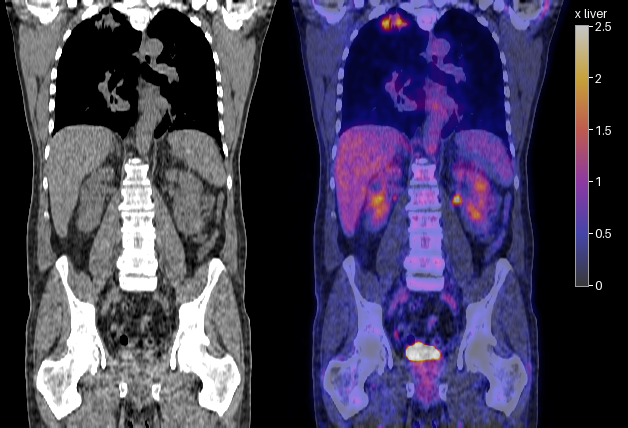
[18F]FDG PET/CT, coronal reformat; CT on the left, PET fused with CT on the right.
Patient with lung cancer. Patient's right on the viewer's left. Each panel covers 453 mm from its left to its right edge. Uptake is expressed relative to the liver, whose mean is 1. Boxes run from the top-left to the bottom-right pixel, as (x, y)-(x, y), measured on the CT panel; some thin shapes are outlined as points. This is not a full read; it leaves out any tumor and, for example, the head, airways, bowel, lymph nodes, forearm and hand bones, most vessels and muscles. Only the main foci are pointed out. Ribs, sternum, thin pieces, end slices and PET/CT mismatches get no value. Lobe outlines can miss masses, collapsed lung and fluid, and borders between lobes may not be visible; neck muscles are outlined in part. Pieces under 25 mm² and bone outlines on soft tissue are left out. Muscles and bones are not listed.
The plane lies in the middle of the trunk.
Right adrenal gland: (117, 144)-(119, 155). Urinary bladder, (120, 350)-(152, 358), peak above 2.5 times the liver's mean, the top of the scale. The left kidney is at (165, 169)-(202, 230), mean uptake 1.1 times the liver's. Right kidney: (76, 166)-(113, 230). The liver is at (47, 125)-(112, 236), mean uptake on this slice 1.0 times the whole liver's mean. The left lower lobe is at (155, 87)-(220, 143), mean uptake 0.4 times the liver's. Right lower lobe (54, 94)-(136, 136) and (117, 56)-(138, 99) and (97, 72)-(103, 80) and (109, 69)-(112, 71): mean uptake 0.4 times the liver's. Right middle lobe: (56, 78)-(99, 102). Left upper lobe (147, 9)-(216, 105): mean uptake 0.3 times the liver's. Right upper lobe, (57, 9)-(140, 83), mean uptake 0.3 times the liver's. The spleen is at (168, 131)-(226, 186), mean uptake 0.7 times the liver's. Aorta (136, 112)-(156, 152) and (146, 41)-(162, 55): mean uptake 0.8 times the liver's. Pulmonary artery: (157, 66)-(176, 77).
Increased uptake in or close to the left kidney lies at (166, 197)-(172, 202); peak above 2.5 times the liver's mean, the top of the scale.
There is a focus of increased uptake in the chest, right of the midline, next to the right upper lobe (peak uptake 2.2 times the liver's mean), at (95, 16)-(103, 30). Focal uptake in the chest, right of the midline, next to the right upper lobe, at (109, 16)-(118, 24): peak uptake 2.0 times the liver's mean.